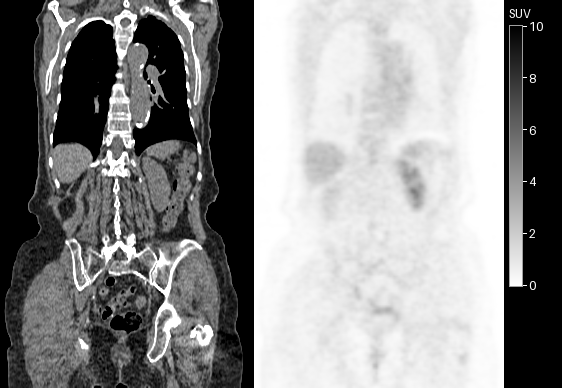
FDG PET/CT, coronal view; left: CT; right: PET, darker meaning more uptake.
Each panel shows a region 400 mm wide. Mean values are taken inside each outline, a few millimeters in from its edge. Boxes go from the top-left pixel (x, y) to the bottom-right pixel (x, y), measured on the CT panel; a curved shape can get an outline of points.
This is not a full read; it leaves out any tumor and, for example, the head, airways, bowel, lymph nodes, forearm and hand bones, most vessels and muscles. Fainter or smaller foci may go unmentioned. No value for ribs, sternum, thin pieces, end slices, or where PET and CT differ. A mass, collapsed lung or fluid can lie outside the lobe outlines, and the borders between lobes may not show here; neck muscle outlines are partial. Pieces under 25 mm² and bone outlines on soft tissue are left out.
The plane lies in the back part of the trunk.
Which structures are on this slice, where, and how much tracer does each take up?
The left kidney is at (142, 157) to (170, 211), SUVmean 3.4. Liver (53, 144) to (92, 183): SUVmean 2.4. Left lower lobe, (133, 84) to (195, 155), SUVmean 0.6. Right lower lobe, (53, 60) to (117, 158), SUVmean 0.6. Left upper lobe, (133, 15) to (186, 93), SUVmean 0.6. Right upper lobe (63, 21) to (115, 78): SUVmean 0.5. The spleen is at (145, 141) to (178, 160), SUVmean 2.1. Aorta, (128, 45) to (149, 128), SUVmean 2.0. The pulmonary artery is at (145, 66) to (158, 81), SUVmean 2.0. The left deep back muscles are at (121, 180) to (146, 235) and (130, 0) to (144, 12), SUVmean 0.9. Right deep back muscles (81, 178) to (113, 245) and (106, 0) to (120, 16): SUVmean 0.9. Left gluteus maximus: (184, 362) to (199, 385). Right gluteus maximus, (25, 261) to (80, 387), SUVmean 0.6. The left gluteus medius is at (177, 249) to (216, 320), SUVmean 0.7. Right gluteus medius (58, 246) to (70, 278): SUVmean 0.6. The left gluteus minimus is at (175, 300) to (181, 306). Left iliacus at (163, 244) to (176, 254). Left ilium, acetabulum and ischium, outline (183, 240) (195, 240) (202, 248) (194, 248) (174, 268) (167, 301) (172, 304) (181, 321) (169, 330) (169, 338) (162, 355) (151, 363) (147, 357) (147, 352) (153, 344) (156, 317) (165, 297) (162, 291) (150, 284) (151, 274) (160, 258) (160, 251) (165, 261) (174, 261) (182, 252) (179, 246), SUVmean 1.0. Right ilium, (65, 238) to (88, 290), SUVmean 1.1. Right ischium: (79, 337) to (88, 350). Sacrum (108, 247) to (156, 282) and (86, 247) to (110, 282): SUVmean 1.1. Left clavicle: (169, 0) to (182, 5). Left femur (191, 322) to (212, 346): SUVmean 0.8. Left scapula outline (177, 4) (183, 13) (188, 13) (188, 18) (193, 24) (192, 44) (199, 67) (199, 95) (195, 104) (193, 97) (196, 73) (191, 37) (187, 26) (172, 12) (172, 6) and (199, 0) to (210, 3): SUVmean 0.9. The right scapula is at outline (52, 0) (55, 0) (57, 4) (57, 12) (62, 21) (71, 21) (72, 19) (74, 19) (74, 21) (72, 21) (71, 23) (68, 23) (67, 25) (65, 26) (63, 30) (63, 33) (61, 34) (61, 36) (60, 37) (60, 40) (58, 43) (58, 51) (57, 52) (56, 59) (53, 64) (53, 66) (52, 67) (52, 70) (50, 73) (50, 85) (49, 86) (49, 89) (47, 93) (46, 93) (45, 91) (45, 81) (46, 80) (46, 71) (48, 67) (50, 65) (50, 62) (51, 60) (53, 59) (53, 56) (54, 54) (56, 53) (56, 51) (57, 50) (57, 43) (58, 42) (58, 39) (61, 35) (61, 28) (58, 22) (56, 20) (56, 17) (54, 16) (54, 13) (52, 12) (51, 9) (50, 8) (48, 8) (48, 4) (49, 4) (50, 2) (52, 1), SUVmean 1.1. The vertebrae (parts of 16 levels) are at (123, 0) to (129, 6) and (139, 6) to (148, 14) and (114, 9) to (136, 18) and (114, 19) to (134, 40) and (116, 39) to (129, 51) and (117, 52) to (125, 57) and (114, 84) to (120, 85) and (110, 86) to (127, 100) and (108, 101) to (129, 115) and (107, 118) to (130, 134) and (106, 135) to (115, 145) and (119, 135) to (130, 147) and (102, 152) to (129, 177) and (101, 169) to (107, 175) and (124, 169) to (129, 177) and (139, 178) to (140, 183) and (112, 180) to (118, 192) and (114, 197) to (119, 209) and (114, 212) to (119, 224) and (116, 225) to (120, 237) and (106, 234) to (108, 241) and (123, 234) to (130, 245) and outline (131, 234) (134, 236) (134, 243) (129, 247) (127, 252) (118, 243) (111, 252) (107, 252) (101, 239) (102, 236) (105, 236) (105, 245) (107, 247) (113, 246) (116, 242) (122, 242) (127, 246) (131, 241), SUVmean 1.6. Right ribs: (101, 17) to (112, 25) and (76, 19) to (97, 31) and (65, 43) to (69, 51) and (60, 58) to (64, 68) and (58, 75) to (61, 85) and (57, 94) to (60, 104) and (53, 114) to (56, 123) and (50, 135) to (52, 143) and (103, 137) to (104, 143) and (49, 157) to (50, 168) and (92, 161) to (97, 166) and (54, 180) to (58, 186). Left ribs at (145, 7) to (167, 20) and (134, 24) to (135, 29) and (178, 36) to (183, 46) and (184, 52) to (187, 63) and (185, 66) to (188, 76) and (186, 82) to (188, 91) and (187, 99) to (190, 108) and (189, 118) to (193, 126) and (130, 141) to (133, 147) and (197, 142) to (200, 155) and (131, 159) to (134, 166) and (197, 172) to (200, 181) and (191, 195) to (193, 200).
Increased uptake in or close to the left kidney lies at (150, 174) to (155, 177) and (156, 187) to (164, 198); brightest of these: peak SUV 5.1 in this picture.